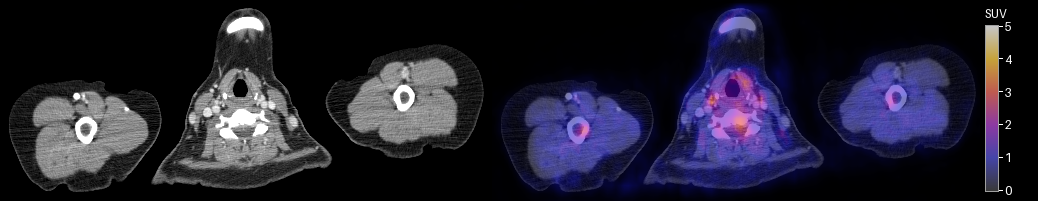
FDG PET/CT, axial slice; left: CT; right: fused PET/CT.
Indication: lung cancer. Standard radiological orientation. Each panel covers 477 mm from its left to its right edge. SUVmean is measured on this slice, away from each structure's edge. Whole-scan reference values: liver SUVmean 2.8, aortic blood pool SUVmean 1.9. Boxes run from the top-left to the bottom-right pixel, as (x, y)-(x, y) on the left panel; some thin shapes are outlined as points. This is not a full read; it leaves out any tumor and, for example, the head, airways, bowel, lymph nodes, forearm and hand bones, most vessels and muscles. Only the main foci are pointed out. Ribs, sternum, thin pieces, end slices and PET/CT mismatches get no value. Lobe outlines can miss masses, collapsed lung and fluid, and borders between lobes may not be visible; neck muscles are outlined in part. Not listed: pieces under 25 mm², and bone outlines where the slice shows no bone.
Level of the middle cervical spine.
Structures:
Left deep back muscles (part): (253, 143)-(267, 158)
Right deep back muscles (part): (219, 148)-(233, 159)
Left humerus: (394, 85)-(413, 110); SUVmean 1.4
Right humerus: (76, 116)-(96, 143); SUVmean 1.6
Cervical vertebrae (parts of two levels): (216, 109)-(266, 127) and (256, 125)-(264, 128) and (254, 126)-(267, 133) and (220, 129)-(235, 136); SUVmean 2.2